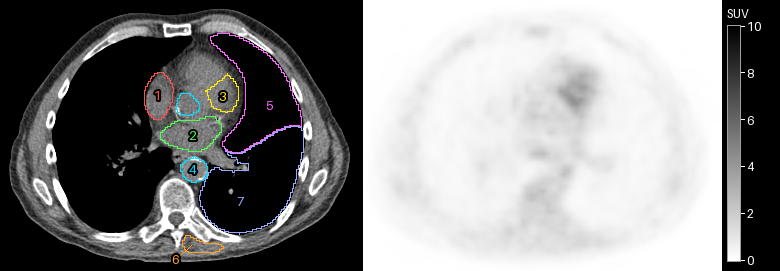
PET/CT with FDG, transverse slice; CT on the left, PET in inverted gray scale on the right.
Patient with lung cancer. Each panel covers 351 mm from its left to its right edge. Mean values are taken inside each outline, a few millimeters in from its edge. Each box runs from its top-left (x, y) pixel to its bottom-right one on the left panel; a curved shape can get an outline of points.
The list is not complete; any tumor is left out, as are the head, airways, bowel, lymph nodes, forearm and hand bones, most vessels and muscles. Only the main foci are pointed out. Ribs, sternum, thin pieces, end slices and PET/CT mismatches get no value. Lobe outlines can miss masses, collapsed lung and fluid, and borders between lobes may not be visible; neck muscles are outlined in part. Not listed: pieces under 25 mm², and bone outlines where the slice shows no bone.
The slice passes through the chest.
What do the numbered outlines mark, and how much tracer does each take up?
1: right atrium, mean SUV 1.0
2: left atrium, mean SUV 1.2
3: heart muscle, mean SUV 2.9
4: aorta, mean SUV 1.4
5: upper lobe of the left lung, mean SUV 0.3
6: left paraspinal muscles, mean SUV 1.2
7: lower lobe of the left lung, mean SUV 0.4
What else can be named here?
Lower lobe of the right lung: (53, 126) to (170, 231); mean SUV 0.5
Middle lobe of the right lung: (56, 36) to (189, 140); mean SUV 0.3
Upper lobe of the right lung: (124, 38) to (164, 46)
Right ventricle: (174, 52) to (227, 89); mean SUV 1.6
Right paraspinal muscles: (131, 235) to (172, 252); mean SUV 1.1
Left scapula: (309, 170) to (326, 194)
Right scapula: (33, 179) to (51, 204)
Sternum: (163, 24) to (191, 36)
Vertebrae (parts of two levels): outline (172, 178) (190, 186) (194, 201) (190, 219) (210, 239) (203, 240) (190, 228) (180, 227) (185, 215) (172, 211) (167, 220) (173, 228) (165, 228) (148, 242) (143, 240) (146, 229) (163, 216) (160, 189) and (171, 231) to (184, 245); mean SUV 1.9
Right ribs: (83, 35) to (113, 60) and (59, 80) to (69, 99) and (47, 112) to (55, 128) and (47, 144) to (55, 163) and (54, 180) to (69, 212) and (138, 227) to (146, 235) and (96, 232) to (132, 240)
Left ribs: (239, 29) to (272, 54) and (291, 80) to (301, 102) and (304, 123) to (310, 140) and (299, 158) to (307, 182) and (270, 203) to (293, 232) and outline (195, 208) (211, 225) (239, 239) (227, 241) (211, 237) (193, 217)